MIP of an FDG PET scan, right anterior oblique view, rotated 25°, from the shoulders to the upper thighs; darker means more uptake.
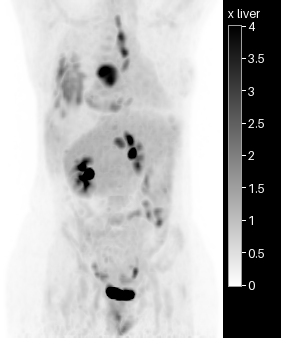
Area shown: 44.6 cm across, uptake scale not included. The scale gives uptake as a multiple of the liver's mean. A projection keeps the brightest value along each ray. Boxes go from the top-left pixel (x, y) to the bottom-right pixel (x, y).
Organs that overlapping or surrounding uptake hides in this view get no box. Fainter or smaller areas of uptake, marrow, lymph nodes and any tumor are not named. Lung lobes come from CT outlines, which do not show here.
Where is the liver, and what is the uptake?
At (59, 117) to (175, 198); around 1.1 on the scale as projected.
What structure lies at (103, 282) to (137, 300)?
Bladder, peak above the display maximum of 4 x liver.
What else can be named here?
Left kidney: (118, 129) to (152, 188); peak above the display maximum of 4 x liver
Right kidney: (63, 152) to (98, 200); peak above the display maximum of 4 x liver
A focus of increased uptake lies in the chest, right of the midline, at (94, 62) to (120, 88); peak above the display maximum of 4 x liver. An area of increased uptake lies in the chest, near the midline, covering (113, 14) to (128, 58); up to 3.4 x liver. An area of increased uptake lies in the chest, right of the midline, covering (56, 57) to (85, 105); up to 2.5 x liver. There is a focus of increased uptake in the region below the hip bones, near the midline (up to 2.4 x liver), at (115, 312) to (121, 320). Focal uptake in the chest, left of the midline, at (120, 57) to (130, 73): up to 2.2 x liver. There is a focus of increased uptake in the chest, near the midline (up to 2.0 x liver), at (107, 102) to (121, 113).
Further areas of uptake project over the abdomen or pelvis at (113, 137) to (125, 148), (132, 267) to (138, 278) and (156, 219) to (162, 225); brightest of these: up to 3.1 x liver.